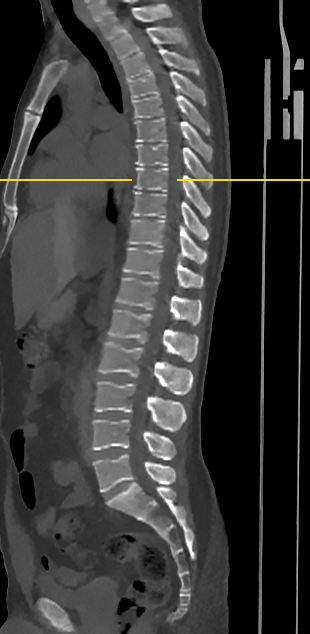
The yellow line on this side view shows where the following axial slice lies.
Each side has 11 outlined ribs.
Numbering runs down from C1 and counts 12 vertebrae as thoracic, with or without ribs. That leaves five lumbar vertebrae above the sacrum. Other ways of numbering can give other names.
The slice is at T8.
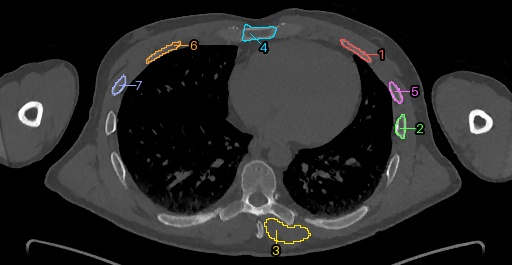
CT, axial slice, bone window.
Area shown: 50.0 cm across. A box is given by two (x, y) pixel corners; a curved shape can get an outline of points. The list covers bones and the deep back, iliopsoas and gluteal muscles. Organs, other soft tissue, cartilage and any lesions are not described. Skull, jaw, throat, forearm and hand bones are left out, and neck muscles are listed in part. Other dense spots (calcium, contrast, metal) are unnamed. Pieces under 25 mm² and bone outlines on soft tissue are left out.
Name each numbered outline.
1: left 4th rib
2: left 6th rib
3: left deep back muscles
4: sternum
5: left 5th rib
6: right 4th rib
7: right 5th rib
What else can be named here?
Part of T7: (256, 222)-(263, 237)
T8 vertebra: (219, 161)-(294, 225)
Left 7th rib: (388, 154)-(399, 184)
Left 8th rib: outline (365, 205) (368, 205) (367, 212) (348, 226) (335, 229) (318, 226) (306, 220) (308, 218) (312, 221) (328, 221) (344, 218)
Right 6th rib: (106, 110)-(114, 133)
Right 7th rib: (111, 151)-(125, 184)
Right 8th rib: (157, 209)-(220, 226)
Left humerus: (468, 109)-(493, 134)
Right humerus: (17, 101)-(43, 126)
Right deep back muscles: (206, 215)-(254, 238)